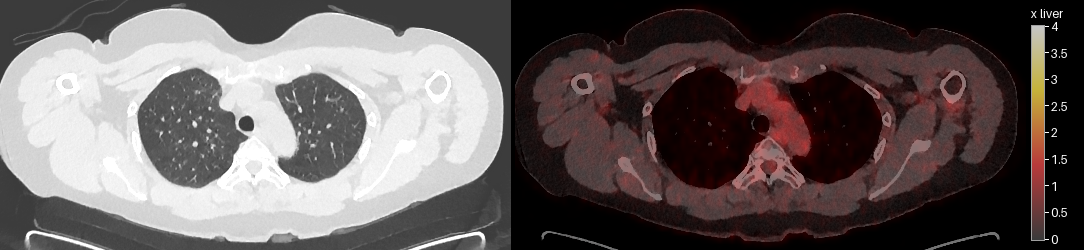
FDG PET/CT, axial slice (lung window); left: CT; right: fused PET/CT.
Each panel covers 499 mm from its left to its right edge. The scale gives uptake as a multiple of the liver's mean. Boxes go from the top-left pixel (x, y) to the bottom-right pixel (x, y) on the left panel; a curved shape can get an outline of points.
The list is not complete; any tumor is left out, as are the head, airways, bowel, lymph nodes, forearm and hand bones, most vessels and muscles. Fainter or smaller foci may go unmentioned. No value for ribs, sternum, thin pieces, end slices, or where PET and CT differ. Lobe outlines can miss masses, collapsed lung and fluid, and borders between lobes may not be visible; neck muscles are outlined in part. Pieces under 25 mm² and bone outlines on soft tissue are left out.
Thoracic level.
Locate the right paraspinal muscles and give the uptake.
At (215, 182) to (251, 207); about 0.3 x liver.
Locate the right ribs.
At (158, 67) to (179, 81) and (127, 102) to (136, 115) and (132, 131) to (140, 161) and (217, 156) to (238, 187).
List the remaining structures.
Upper lobe of the right lung: (138, 67) to (246, 188); about 0.2 x liver
Left scapula: outline (402, 140) (415, 141) (413, 148) (399, 154) (392, 161) (380, 182) (366, 194) (356, 198) (356, 193) (372, 186) (381, 177) (399, 141)
Lower lobe of the left lung: (279, 161) to (335, 182)
Right humerus: (55, 72) to (79, 94); about 0.3 x liver
Upper lobe of the left lung: (275, 72) to (366, 172); about 0.2 x liver
Aorta: (256, 101) to (295, 155); about 0.9 x liver
Left ribs: (349, 84) to (364, 97) and (368, 113) to (374, 126) and (360, 139) to (370, 161) and (269, 158) to (290, 183)
Vertebrae (parts of two levels): (238, 138) to (270, 157) and (223, 159) to (250, 189) and outline (260, 159) (267, 159) (268, 171) (279, 176) (285, 184) (282, 187) (278, 187) (273, 181) (265, 178) (260, 178) (256, 184) (252, 183) (252, 181) (257, 180) (255, 176) (263, 166)
Left humerus: (425, 69) to (450, 102); about 0.3 x liver
Sternum: (225, 63) to (283, 82)
Right scapula: outline (106, 156) (114, 160) (115, 165) (128, 181) (132, 191) (143, 193) (145, 198) (136, 197) (127, 188) (126, 181) (122, 177) (114, 172) (107, 171) (103, 163)
Left paraspinal muscles: (260, 184) to (294, 206); about 0.3 x liver